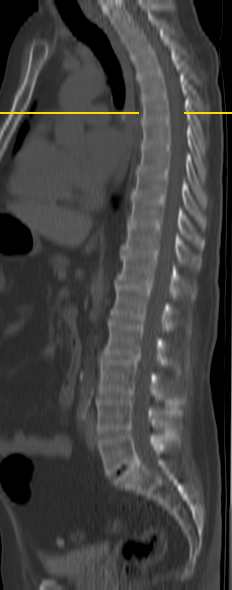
Sagittal CT along the spine; the yellow line, broken over the vertebra, marks the level of the next picture.
The slice is at T6.
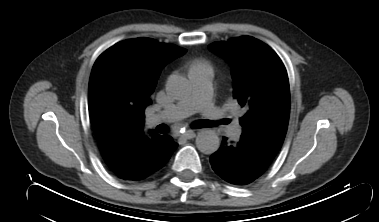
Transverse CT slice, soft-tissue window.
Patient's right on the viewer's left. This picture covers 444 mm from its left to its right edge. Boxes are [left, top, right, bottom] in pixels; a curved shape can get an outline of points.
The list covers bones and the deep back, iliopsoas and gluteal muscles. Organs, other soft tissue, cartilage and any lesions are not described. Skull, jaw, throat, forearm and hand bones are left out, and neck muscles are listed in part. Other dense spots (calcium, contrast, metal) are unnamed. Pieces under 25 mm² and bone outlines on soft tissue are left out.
| Structure | Location |
|---|---|
| part of T5 | [181, 191, 185, 201] |
| T6 vertebra | [173, 147, 200, 172] and [171, 178, 204, 190] |
| left 4th rib | outline 272,45 278,47 286,55 291,64 294,77 294,83 291,88 287,69 |
| left 5th rib | [268, 147, 287, 177] |
| left 6th rib | [223, 186, 250, 195] |
| right 4th rib | [92, 41, 112, 61] |
| right 5th rib | [80, 97, 88, 131] |
| right 6th rib | outline 92,159 96,159 103,170 121,187 112,185 106,181 97,171 |
| sternum | [179, 32, 205, 44] |
| left scapula | outline 320,120 326,120 328,126 321,127 317,131 315,136 316,144 295,166 294,177 279,180 273,185 277,178 290,172 296,163 312,148 317,123 |
| right scapula | outline 47,112 54,114 58,123 60,137 90,172 81,169 78,158 61,142 56,133 56,124 52,120 43,118 43,114 |
| left deep back muscles | [189, 187, 217, 200] |
| right deep back muscles | [150, 184, 179, 199] |